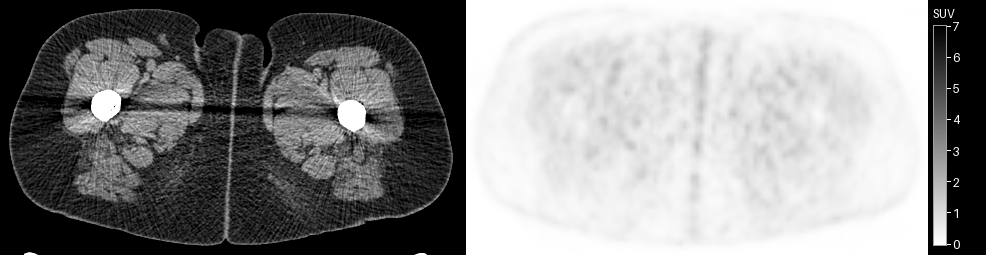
[18F]FDG PET/CT, axial slice; CT on the left, PET in inverted gray scale on the right.
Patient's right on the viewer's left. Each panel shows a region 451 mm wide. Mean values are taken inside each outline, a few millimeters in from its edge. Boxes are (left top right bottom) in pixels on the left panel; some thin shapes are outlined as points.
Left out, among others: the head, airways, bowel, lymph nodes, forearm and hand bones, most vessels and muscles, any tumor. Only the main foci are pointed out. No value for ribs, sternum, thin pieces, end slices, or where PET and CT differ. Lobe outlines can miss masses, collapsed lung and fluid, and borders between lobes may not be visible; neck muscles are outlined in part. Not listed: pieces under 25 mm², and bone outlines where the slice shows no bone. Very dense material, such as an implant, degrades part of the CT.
Level of the upper thighs, below the pelvic bones.
The left gluteus maximus is at (339 152 378 196), SUVmean 0.5. Right gluteus maximus (85 143 136 196): SUVmean 0.6. The left femur is at (338 99 365 130), SUVmean 0.4. Right femur (91 89 120 120): SUVmean 0.5.